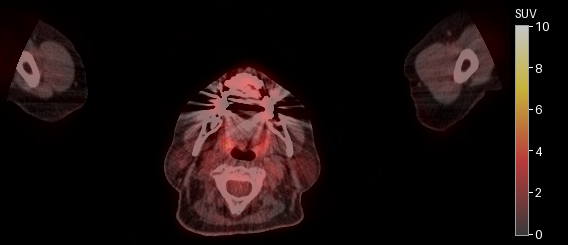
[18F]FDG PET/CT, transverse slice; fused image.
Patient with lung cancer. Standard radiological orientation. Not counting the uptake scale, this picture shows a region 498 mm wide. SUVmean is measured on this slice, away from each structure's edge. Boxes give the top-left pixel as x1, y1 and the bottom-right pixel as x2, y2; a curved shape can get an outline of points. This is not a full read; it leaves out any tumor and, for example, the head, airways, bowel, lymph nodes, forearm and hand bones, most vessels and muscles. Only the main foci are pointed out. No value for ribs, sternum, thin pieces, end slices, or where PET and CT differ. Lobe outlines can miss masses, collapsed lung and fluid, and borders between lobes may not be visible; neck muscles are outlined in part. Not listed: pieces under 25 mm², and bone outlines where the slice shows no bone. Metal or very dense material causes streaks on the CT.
Level of the upper cervical spine.
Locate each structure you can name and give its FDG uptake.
Outlined structures:
- Left humerus: x1=454 y1=48 x2=478 y2=82; SUVmean 0.9
- Right humerus: x1=17 y1=52 x2=38 y2=86; SUVmean 1.0
- Cervical vertebra: x1=214 y1=164 x2=263 y2=214; SUVmean 1.9
There is a focus of increased uptake at the level of the upper neck, right of the midline, in front of the spine (peak SUV 4.3 in this picture), at x1=222 y1=139 x2=231 y2=148.